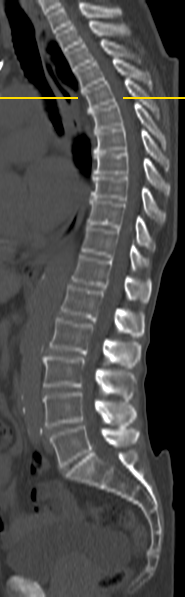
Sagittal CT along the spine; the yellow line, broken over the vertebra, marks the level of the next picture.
The line crosses the T5 vertebral body.
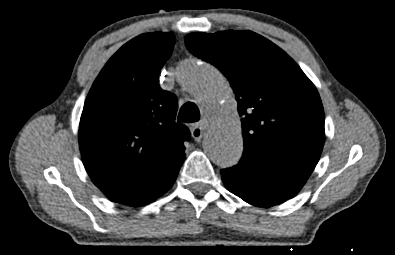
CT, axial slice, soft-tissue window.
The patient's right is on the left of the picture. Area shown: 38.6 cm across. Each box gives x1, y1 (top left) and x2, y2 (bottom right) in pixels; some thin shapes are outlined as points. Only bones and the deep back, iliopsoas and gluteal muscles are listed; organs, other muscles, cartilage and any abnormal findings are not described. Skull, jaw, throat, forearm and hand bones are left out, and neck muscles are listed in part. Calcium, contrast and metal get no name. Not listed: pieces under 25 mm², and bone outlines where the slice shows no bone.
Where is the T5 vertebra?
At x1=181 y1=152 x2=216 y2=183 and x1=180 y1=190 x2=214 y2=215.
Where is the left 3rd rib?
At x1=300 y1=62 x2=320 y2=88.
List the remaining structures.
Right 4th rib: x1=75 y1=158 x2=86 y2=182
Right 3rd rib: x1=72 y1=93 x2=83 y2=134
Left deep back muscles: x1=203 y1=206 x2=237 y2=225
Part of T6: x1=218 y1=203 x2=234 y2=212 and x1=206 y1=190 x2=217 y2=198 and x1=183 y1=189 x2=192 y2=195
Right scapula: outline 50,167 58,171 61,182 70,190 75,200 96,219 102,228 100,230 92,225 89,215 61,187 45,178 44,171
Left 5th rib: x1=315 y1=156 x2=326 y2=177
Sternum: x1=177 y1=18 x2=209 y2=31
Right 5th rib: x1=93 y1=198 x2=117 y2=212
Left 4th rib: x1=324 y1=118 x2=333 y2=138
Right deep back muscles: x1=161 y1=203 x2=194 y2=223
Left scapula: outline 354,145 360,146 361,156 331,178 313,198 316,190 327,177 340,170 347,163 350,150
Left 6th rib: outline 303,193 308,193 308,195 293,211 282,215 270,214 269,212 276,212 281,204 and x1=215 y1=180 x2=249 y2=207
Right 6th rib: x1=144 y1=181 x2=181 y2=211